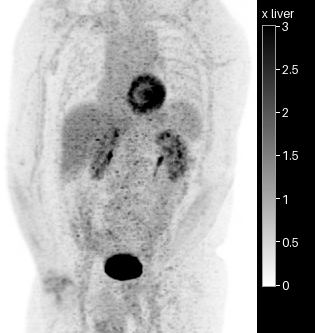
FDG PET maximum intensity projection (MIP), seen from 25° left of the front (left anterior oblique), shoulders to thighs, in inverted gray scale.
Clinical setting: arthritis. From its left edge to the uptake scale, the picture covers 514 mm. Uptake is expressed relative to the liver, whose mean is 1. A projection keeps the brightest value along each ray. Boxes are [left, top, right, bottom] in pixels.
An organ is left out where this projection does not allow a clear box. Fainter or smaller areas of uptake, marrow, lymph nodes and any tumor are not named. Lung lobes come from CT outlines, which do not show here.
Heart [93, 64, 168, 121]: peak over 3 x liver, where the scale ends. Spleen [149, 97, 203, 143]: projected value about 1.1 x the liver's mean. Liver, [58, 100, 145, 184], projected value about 1.3 x the liver's mean. Right kidney [82, 118, 124, 181]: peak over 3 x liver, where the scale ends. Left kidney [150, 125, 193, 187]: peak over 3 x liver, where the scale ends. The urinary bladder is at [102, 251, 144, 282], peak over 3 x liver, where the scale ends.